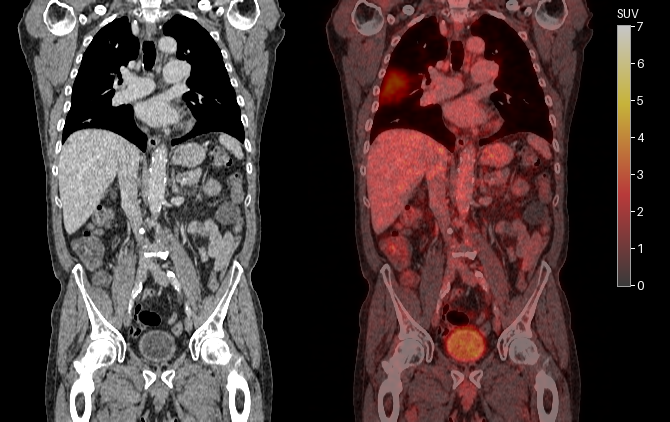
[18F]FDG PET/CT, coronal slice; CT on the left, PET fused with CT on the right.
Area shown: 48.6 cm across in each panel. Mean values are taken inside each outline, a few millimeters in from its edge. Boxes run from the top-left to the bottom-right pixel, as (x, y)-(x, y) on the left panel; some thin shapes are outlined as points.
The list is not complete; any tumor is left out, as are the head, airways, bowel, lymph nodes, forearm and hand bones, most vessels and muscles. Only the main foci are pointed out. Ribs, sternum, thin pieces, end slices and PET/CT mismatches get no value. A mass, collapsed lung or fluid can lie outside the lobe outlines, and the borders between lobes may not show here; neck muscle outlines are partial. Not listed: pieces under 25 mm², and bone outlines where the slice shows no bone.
The plane lies in the middle of the trunk.
| Structure | Location | Uptake |
|---|---|---|
| left adrenal gland | (172, 176)-(180, 194) | - |
| urinary bladder | (139, 330)-(174, 361) | peak SUV 3.9 in this picture |
| liver | (59, 129)-(131, 233) | SUVmean 2.1 |
| left lower lobe | (172, 116)-(243, 145) | SUVmean 0.3 |
| right lower lobe | (62, 105)-(146, 151) | SUVmean 0.6 |
| right middle lobe | (71, 98)-(124, 112) | - |
| left upper lobe | (164, 15)-(239, 119) | SUVmean 0.4 |
| right upper lobe | (81, 17)-(138, 76) and (110, 98)-(116, 102) | SUVmean 0.4 |
| pancreas | (178, 169)-(200, 185) | SUVmean 1.4 |
| spleen | (219, 135)-(243, 158) | SUVmean 1.4 |
| stomach | (172, 143)-(204, 168) | SUVmean 2.2 |
| myocardium | (183, 122)-(187, 127) | - |
| left atrium | (137, 96)-(177, 127) | SUVmean 1.9 |
| aorta | (148, 146)-(166, 217) and (158, 38)-(176, 52) | SUVmean 2.0 |
| left iliac artery | (167, 270)-(178, 290) and (186, 304)-(190, 316) | - |
| right iliac artery | (128, 281)-(141, 312) | - |
| left iliac vein | (150, 264)-(167, 284) | SUVmean 1.4 |
| left external iliac vein | (184, 317)-(191, 331) | - |
| right common iliac vein | (136, 263)-(147, 280) | SUVmean 1.2 |
| right iliac vein | (123, 311)-(130, 327) | - |
| inferior vena cava | (117, 146)-(143, 245) and (139, 253)-(144, 260) and (142, 129)-(146, 132) | SUVmean 1.8 |
| portal and splenic vein | (179, 178)-(186, 185) | - |
| pulmonary artery | (118, 77)-(152, 100) and (164, 62)-(183, 82) | SUVmean 1.7 |
| left gluteus medius | (238, 279)-(256, 344) | SUVmean 0.6 |
| right gluteus medius | (57, 278)-(77, 359) | SUVmean 0.7 |
| left gluteus minimus | (226, 294)-(243, 346) | SUVmean 0.6 |
| right gluteus minimus | (73, 293)-(88, 352) | SUVmean 0.7 |
| left iliopsoas | outline (175, 242) (185, 253) (194, 270) (199, 283) (201, 300) (204, 300) (209, 294) (216, 293) (226, 274) (230, 276) (227, 290) (216, 304) (216, 307) (213, 308) (200, 325) (195, 325) (193, 322) (191, 309) (172, 262) (172, 249) and (221, 371)-(228, 382) | SUVmean 0.9 |
| right iliopsoas | (84, 251)-(133, 327) and (93, 375)-(97, 385) | SUVmean 0.7 |
| left ilium and acetabulum | outline (233, 261) (236, 261) (241, 266) (242, 271) (225, 308) (221, 323) (223, 335) (218, 338) (209, 338) (202, 346) (200, 344) (197, 359) (193, 359) (188, 352) (190, 338) (206, 322) (228, 290) (231, 272) (233, 271) | SUVmean 0.8 |
| left pubic bone | (161, 369)-(173, 387) | SUVmean 0.9 |
| right ilium and acetabulum | outline (76, 264) (79, 264) (81, 268) (83, 286) (94, 307) (124, 339) (126, 353) (122, 361) (118, 361) (118, 351) (116, 350) (115, 352) (109, 344) (106, 342) (94, 342) (90, 337) (92, 323) (90, 322) (88, 309) (71, 271) | SUVmean 0.8 |
| right pubic bone | (143, 369)-(155, 387) | SUVmean 1.0 |
| left clavicle | (198, 0)-(208, 8) | SUVmean 0.5 |
| right clavicle | (95, 6)-(105, 14) | - |
| left femur | (201, 338)-(249, 421) | SUVmean 0.5 |
| right femur | (70, 339)-(115, 421) | SUVmean 0.6 |
| left humerus | (226, 0)-(258, 31) | SUVmean 0.4 |
| right humerus | (43, 0)-(75, 35) | SUVmean 0.4 |
| left scapula | (217, 8)-(222, 14) | - |
| right scapula | (79, 15)-(85, 23) | - |
| vertebrae (parts of four levels) | (139, 0)-(171, 7) and (142, 9)-(157, 20) and (140, 229)-(142, 232) and (157, 251)-(166, 258) and (145, 253)-(154, 254) | SUVmean 1.5 |
| right ribs | (100, 15)-(114, 25) and (83, 38)-(91, 46) and (76, 54)-(81, 63) and (71, 69)-(77, 78) and (65, 86)-(70, 95) and (63, 101)-(70, 112) and (57, 120)-(63, 130) and (56, 143)-(61, 153) and (52, 167)-(56, 175) and (55, 197)-(61, 205) | - |
| left ribs | (181, 11)-(196, 20) and (211, 32)-(218, 40) and (221, 51)-(225, 57) and (225, 64)-(230, 70) and (231, 79)-(236, 85) and (237, 96)-(243, 106) and (241, 114)-(246, 127) and (245, 141)-(249, 151) and (247, 163)-(250, 173) and (245, 195)-(249, 203) | - |
A focus of increased uptake lies in the right lung field, at (75, 73)-(95, 95); peak SUV 3.6 in this picture.